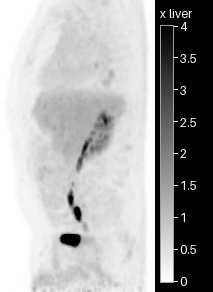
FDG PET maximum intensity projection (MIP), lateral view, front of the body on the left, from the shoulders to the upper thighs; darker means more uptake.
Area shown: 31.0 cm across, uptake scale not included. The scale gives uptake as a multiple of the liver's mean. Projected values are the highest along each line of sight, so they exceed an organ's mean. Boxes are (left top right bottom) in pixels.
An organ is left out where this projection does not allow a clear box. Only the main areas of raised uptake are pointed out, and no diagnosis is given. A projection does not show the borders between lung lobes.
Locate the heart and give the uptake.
At (33 54 95 100); peak uptake 0.9 times the liver's mean.
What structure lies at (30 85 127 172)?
Liver, projected value about 1.1 x the liver's mean.
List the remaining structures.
Kidney region: (74 106 119 165); peak above 4 times the liver's mean, the top of the scale
Urinary bladder: (53 231 87 250); peak above 4 times the liver's mean, the top of the scale
Further areas of uptake project over the abdomen or pelvis at (67 194 82 217); peak above 4 times the liver's mean, the top of the scale.